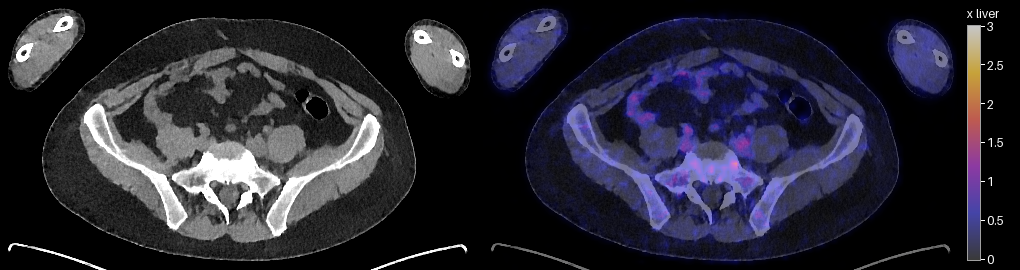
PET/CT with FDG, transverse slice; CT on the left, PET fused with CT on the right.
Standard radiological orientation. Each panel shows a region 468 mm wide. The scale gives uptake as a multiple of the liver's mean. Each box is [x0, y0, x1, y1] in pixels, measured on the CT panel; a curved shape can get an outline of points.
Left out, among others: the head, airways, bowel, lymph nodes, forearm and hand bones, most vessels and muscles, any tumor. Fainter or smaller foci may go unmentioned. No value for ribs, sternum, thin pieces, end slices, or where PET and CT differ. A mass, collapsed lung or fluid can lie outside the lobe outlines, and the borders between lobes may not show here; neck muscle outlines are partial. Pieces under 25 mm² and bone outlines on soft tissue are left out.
Pelvis.
Structures:
- Left iliac artery: [263, 125, 271, 134]
- Right iliac artery: [200, 125, 210, 137]
- Left iliac vein: [246, 138, 266, 157]; mean uptake 0.9 times the liver's
- Right iliac vein: [195, 136, 208, 151]
- Left deep back muscles: [234, 207, 265, 240]; mean uptake 0.2 times the liver's
- Right deep back muscles: [186, 204, 222, 237]; mean uptake 0.2 times the liver's
- Left gluteus medius: outline 377,145 379,157 376,164 357,186 332,198 306,217 292,220 292,209 307,185 321,176 347,168; mean uptake 0.2 times the liver's
- Right gluteus medius: outline 84,135 93,139 115,161 139,173 156,190 162,204 160,214 98,169 87,154; mean uptake 0.3 times the liver's
- Left iliacus: outline 355,125 356,137 347,154 300,174 292,174 291,168 295,164 317,148 342,141; mean uptake 0.2 times the liver's
- Left psoas: [266, 127, 303, 160]; mean uptake 0.2 times the liver's
- Right psoas: [158, 125, 194, 160]; mean uptake 0.3 times the liver's
- Right iliacus: outline 115,133 126,142 148,148 168,166 155,169 130,157 118,143; mean uptake 0.2 times the liver's
- Left ilium: outline 367,114 372,114 378,121 372,148 357,160 308,180 287,210 286,229 278,237 273,235 265,220 285,184 290,178 304,177 344,157 358,137; mean uptake 0.5 times the liver's
- Right ilium: outline 95,103 102,104 109,131 118,148 130,160 165,175 166,182 186,212 186,219 177,229 167,225 164,203 150,178 140,169 116,159 96,142 84,122 87,109; mean uptake 0.5 times the liver's
- Sacrum: outline 207,150 212,150 218,157 228,158 237,157 241,150 247,150 262,170 280,177 281,183 261,197 246,182 227,185 210,180 208,188 226,209 225,222 221,210 204,202 201,192 185,191 183,186 170,179 173,173 197,166 and [238, 193, 252, 208]; mean uptake 0.7 times the liver's